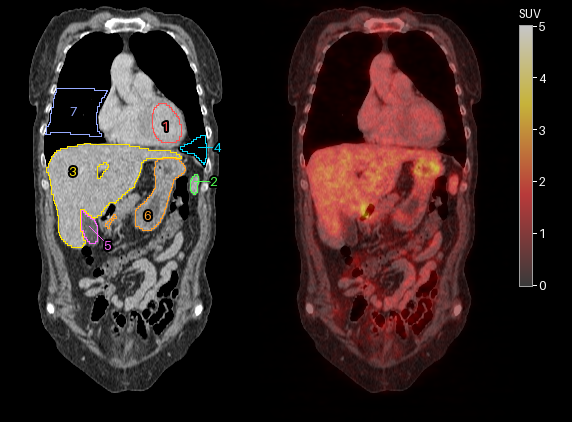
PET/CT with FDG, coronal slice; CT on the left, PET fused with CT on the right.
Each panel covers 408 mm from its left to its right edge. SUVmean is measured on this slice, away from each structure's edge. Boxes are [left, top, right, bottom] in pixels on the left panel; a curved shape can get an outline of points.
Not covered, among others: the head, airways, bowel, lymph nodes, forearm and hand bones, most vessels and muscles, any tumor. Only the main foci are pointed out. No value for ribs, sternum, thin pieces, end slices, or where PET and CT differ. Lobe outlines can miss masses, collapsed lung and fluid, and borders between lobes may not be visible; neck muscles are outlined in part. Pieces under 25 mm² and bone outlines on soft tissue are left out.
The plane lies in the front part of the trunk.
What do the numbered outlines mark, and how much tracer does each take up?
1: left ventricle, SUVmean 1.3, below the liver
2: spleen, SUVmean 1.9, similar to the liver
3: liver, SUVmean 2.0
4: left lower lobe, SUVmean 0.2, well below the liver
5: gallbladder, SUVmean 0.9, below the liver
6: stomach, SUVmean 1.8, similar to the liver
7: right middle lobe, SUVmean 0.2, well below the liver
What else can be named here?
Right lower lobe: outline 51,133 101,137 103,142 69,143 68,145 57,147 46,162 44,153 45,135 50,135; SUVmean 0.3, well below the liver
Left upper lobe: [130, 32, 204, 140]; SUVmean 0.2, well below the liver
Right upper lobe: [57, 34, 121, 89]; SUVmean 0.2, well below the liver
Pancreas: [114, 191, 139, 217]
Myocardium: [136, 96, 187, 145]; SUVmean 1.1, below the liver
Right atrium: [97, 88, 121, 140]; SUVmean 1.3, below the liver
Right ventricle: [118, 105, 150, 143]; SUVmean 1.4, below the liver
Aorta: [110, 54, 134, 102]; SUVmean 1.4, below the liver
Portal and splenic vein: [98, 163, 107, 170]
Main pulmonary artery: [133, 71, 153, 100]; SUVmean 1.3, below the liver
Left ilium: [196, 306, 201, 314]
Right ilium: [46, 304, 52, 312]
Sternum: [108, 19, 143, 33]
Right ribs: [79, 32, 88, 38] and [64, 45, 69, 53] and [56, 62, 62, 70] and [51, 84, 55, 93] and [46, 105, 50, 112] and [40, 126, 45, 134] and [41, 152, 45, 166] and [41, 180, 45, 187]
Left ribs: [167, 32, 174, 37] and [182, 47, 187, 53] and [190, 64, 195, 72] and [196, 84, 201, 95] and [201, 107, 206, 113] and [206, 128, 211, 138] and [205, 158, 209, 170] and [205, 184, 207, 188]